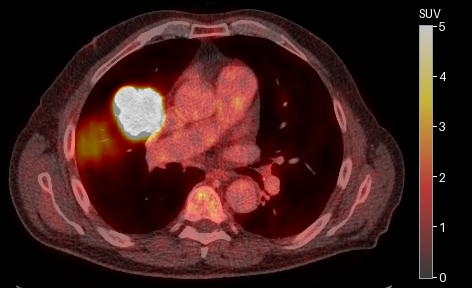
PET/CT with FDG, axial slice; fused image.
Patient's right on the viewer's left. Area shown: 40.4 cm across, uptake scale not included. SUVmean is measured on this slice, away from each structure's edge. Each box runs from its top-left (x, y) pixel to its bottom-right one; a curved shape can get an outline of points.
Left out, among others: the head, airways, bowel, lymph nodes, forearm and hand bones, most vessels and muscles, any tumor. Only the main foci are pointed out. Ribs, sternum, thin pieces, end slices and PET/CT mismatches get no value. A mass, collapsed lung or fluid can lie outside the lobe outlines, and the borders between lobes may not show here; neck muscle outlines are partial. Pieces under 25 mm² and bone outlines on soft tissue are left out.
Thoracic level.
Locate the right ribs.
Outline (137, 38) (141, 42) (136, 45) (135, 50) (117, 60) (94, 81) (94, 84) (91, 82) (95, 72) and (65, 125) to (73, 159) and (72, 178) to (88, 211) and (171, 216) to (184, 230) and (100, 228) to (133, 245).
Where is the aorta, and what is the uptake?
At (174, 83) to (215, 119) and (226, 180) to (256, 213); SUVmean 1.7.
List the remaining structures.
Sternum: (188, 23) to (229, 37)
Left lower lobe: (236, 183) to (322, 237); SUVmean 0.6
Pulmonary artery: outline (228, 68) (242, 69) (255, 77) (256, 87) (244, 111) (222, 125) (204, 150) (179, 160) (154, 159) (154, 146) (163, 138) (219, 116) (217, 78) and (268, 177) to (279, 190); SUVmean 1.6
Right lower lobe: (95, 168) to (202, 233); SUVmean 0.4
Right upper lobe: (82, 40) to (198, 115) and (80, 168) to (136, 205); SUVmean 0.5
Right scapula: outline (41, 173) (48, 174) (53, 198) (60, 211) (67, 219) (77, 224) (81, 232) (58, 212) (51, 195) (42, 188) (38, 181) (38, 176)
Right deep back muscles: (152, 240) to (198, 261); SUVmean 0.7
Vertebrae (parts of two levels): (186, 186) to (222, 222) and (179, 229) to (230, 242) and (202, 246) to (207, 256); SUVmean 2.2
Left ribs: (283, 40) to (307, 60) and (334, 100) to (345, 131) and (337, 160) to (350, 188) and outline (326, 214) (330, 214) (318, 233) (299, 247) (285, 247) (292, 245) (294, 238)
Left upper lobe: (216, 35) to (341, 205); SUVmean 0.4
Left scapula: outline (367, 176) (370, 178) (370, 186) (365, 199) (354, 207) (343, 224) (328, 234) (331, 228) (347, 217) (356, 200) (359, 188)
Left deep back muscles: (209, 242) to (256, 261); SUVmean 0.8
There is a focus of increased uptake in the right lung field, in or next to the right upper lobe (peak above SUV 5, the top of the scale), at (112, 86) to (165, 140). Focal uptake in the right lung field, at (80, 134) to (99, 154): peak SUV 3.2 in this picture. There is a focus of increased uptake in the right lung field (peak SUV 3.0 in this picture), at (102, 136) to (108, 142).